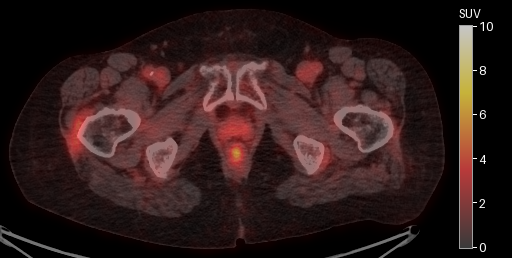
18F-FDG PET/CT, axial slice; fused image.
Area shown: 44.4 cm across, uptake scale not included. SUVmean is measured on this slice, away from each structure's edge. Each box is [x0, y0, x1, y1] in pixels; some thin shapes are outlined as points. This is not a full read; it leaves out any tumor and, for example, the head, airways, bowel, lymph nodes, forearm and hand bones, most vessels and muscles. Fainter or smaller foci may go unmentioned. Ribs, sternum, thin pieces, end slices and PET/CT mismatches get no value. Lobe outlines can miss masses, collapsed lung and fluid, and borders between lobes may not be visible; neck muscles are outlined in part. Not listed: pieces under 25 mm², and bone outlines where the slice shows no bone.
Pelvis.
On this slice:
Left femoral artery: [312, 63, 322, 74]
Right femoral artery: [143, 66, 153, 77]
Left femoral vein: [297, 63, 312, 79]
Right femoral vein: [155, 67, 168, 83]
Left gluteus maximus: [279, 154, 400, 205]; SUVmean about 0.7
Right gluteus maximus: [81, 161, 198, 215]; SUVmean about 0.7
Left iliopsoas: [325, 76, 352, 102]; SUVmean about 1.1
Right iliopsoas: [118, 77, 146, 103]; SUVmean about 0.9
Left pubic bone: [236, 62, 265, 111]; SUVmean about 1.5
Left ischium: [293, 135, 324, 174]; SUVmean about 1.3
Right pubic bone: [200, 65, 231, 112]; SUVmean about 1.2
Right ischium: [146, 138, 176, 177]; SUVmean about 1.2
Left femur: [333, 105, 392, 151]; SUVmean about 0.7
Right femur: [78, 107, 140, 157]; SUVmean about 0.8
There is also increased uptake at [232, 148, 240, 158] (peak SUV 6.0 in this picture), outside the named organs.